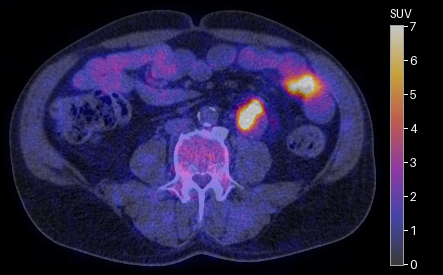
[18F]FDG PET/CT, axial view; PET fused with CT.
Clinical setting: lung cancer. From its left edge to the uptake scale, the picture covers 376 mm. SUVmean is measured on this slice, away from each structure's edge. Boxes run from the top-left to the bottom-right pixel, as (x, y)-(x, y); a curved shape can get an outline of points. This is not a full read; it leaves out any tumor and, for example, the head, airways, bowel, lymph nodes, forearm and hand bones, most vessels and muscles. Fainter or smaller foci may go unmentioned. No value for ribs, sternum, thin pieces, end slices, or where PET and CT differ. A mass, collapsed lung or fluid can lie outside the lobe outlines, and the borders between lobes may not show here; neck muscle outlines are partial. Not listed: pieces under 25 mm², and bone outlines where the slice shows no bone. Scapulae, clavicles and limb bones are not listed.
The slice passes through the abdomen.
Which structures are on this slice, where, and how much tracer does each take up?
| Structure | Location | Uptake |
|---|---|---|
| aorta | (198, 106)-(217, 124) | mean SUV 1.2 |
| IVC | (166, 118)-(189, 131) | - |
| left paraspinal muscles | (207, 192)-(269, 241) | mean SUV 1.1 |
| right paraspinal muscles | (132, 195)-(195, 244) | mean SUV 0.9 |
| left psoas muscle | (233, 137)-(268, 180) | mean SUV 1.0 |
| right psoas muscle | (133, 140)-(168, 182) | mean SUV 1.0 |
| vertebra | (159, 128)-(241, 219) | mean SUV 2.3 |
There is increased uptake outside the named organs at (285, 73)-(321, 99) and (237, 99)-(263, 130) (highest among them: peak above the display maximum of SUV 7).